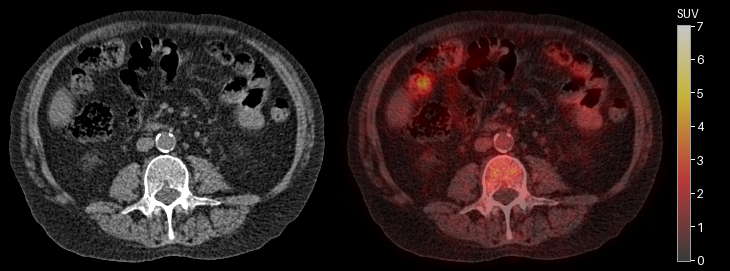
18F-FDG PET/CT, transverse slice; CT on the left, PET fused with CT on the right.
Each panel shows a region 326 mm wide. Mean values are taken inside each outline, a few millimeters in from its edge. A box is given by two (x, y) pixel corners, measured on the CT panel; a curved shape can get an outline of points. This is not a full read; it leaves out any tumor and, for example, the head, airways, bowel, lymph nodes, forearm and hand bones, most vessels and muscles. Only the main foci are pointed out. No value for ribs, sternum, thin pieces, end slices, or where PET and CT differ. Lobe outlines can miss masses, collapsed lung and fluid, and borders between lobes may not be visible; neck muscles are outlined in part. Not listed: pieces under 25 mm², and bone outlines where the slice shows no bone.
Abdominal level.
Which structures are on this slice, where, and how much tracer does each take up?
Liver at (48, 91)-(73, 125). Aorta (154, 131)-(175, 152): SUVmean about 1.7. The inferior vena cava is at (136, 137)-(153, 150). Left deep back muscles (178, 207)-(241, 244): SUVmean about 0.7. Right deep back muscles (102, 216)-(166, 244): SUVmean about 0.8. Left psoas, (191, 157)-(224, 192), SUVmean about 1.1. Right psoas, (111, 165)-(138, 199), SUVmean about 1.0. Vertebra outline (159, 156) (177, 157) (183, 162) (187, 170) (187, 190) (193, 196) (218, 202) (196, 204) (192, 209) (176, 204) (170, 211) (172, 238) (168, 235) (168, 217) (163, 207) (154, 206) (149, 216) (140, 209) (122, 213) (144, 196) (145, 171) (148, 163): SUVmean about 2.5.